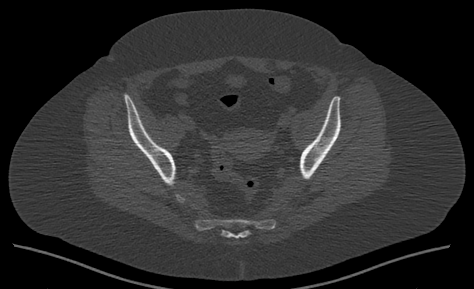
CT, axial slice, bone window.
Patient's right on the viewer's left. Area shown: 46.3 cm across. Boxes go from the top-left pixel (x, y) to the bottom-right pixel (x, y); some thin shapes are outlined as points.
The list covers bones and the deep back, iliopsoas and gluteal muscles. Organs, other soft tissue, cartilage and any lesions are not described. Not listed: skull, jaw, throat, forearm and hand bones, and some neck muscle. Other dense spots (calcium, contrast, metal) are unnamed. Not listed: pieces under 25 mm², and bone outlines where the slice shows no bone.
The slice passes through the pelvis.
Left iliac bone at (299, 94) to (341, 179). Right iliac bone: outline (125, 91) (135, 105) (142, 127) (172, 156) (176, 168) (175, 190) (183, 197) (183, 203) (177, 200) (174, 190) (160, 178) (150, 159) (131, 138) (127, 105) (122, 95). The sacrum is at (194, 217) to (275, 238). Left gluteus maximus at outline (377, 159) (383, 159) (386, 170) (373, 189) (325, 213) (303, 229) (280, 235) (277, 229) (280, 222) (315, 201) (325, 191) (366, 170). The right gluteus maximus is at outline (90, 165) (101, 168) (137, 193) (186, 217) (195, 230) (193, 236) (179, 235) (103, 198) (91, 183). Left gluteus medius: (319, 87) to (383, 184). Right gluteus medius: outline (96, 97) (106, 102) (107, 127) (119, 149) (156, 179) (158, 192) (142, 189) (91, 158) (85, 114) (88, 104). The left gluteus minimus is at (331, 91) to (360, 153). Right gluteus minimus at outline (110, 96) (118, 97) (121, 102) (127, 133) (147, 163) (123, 149) (114, 135). Left iliopsoas muscle at (288, 82) to (336, 146). Right iliopsoas muscle: (133, 94) to (183, 149).